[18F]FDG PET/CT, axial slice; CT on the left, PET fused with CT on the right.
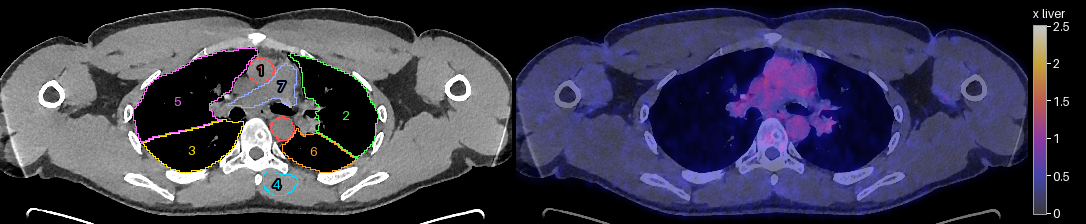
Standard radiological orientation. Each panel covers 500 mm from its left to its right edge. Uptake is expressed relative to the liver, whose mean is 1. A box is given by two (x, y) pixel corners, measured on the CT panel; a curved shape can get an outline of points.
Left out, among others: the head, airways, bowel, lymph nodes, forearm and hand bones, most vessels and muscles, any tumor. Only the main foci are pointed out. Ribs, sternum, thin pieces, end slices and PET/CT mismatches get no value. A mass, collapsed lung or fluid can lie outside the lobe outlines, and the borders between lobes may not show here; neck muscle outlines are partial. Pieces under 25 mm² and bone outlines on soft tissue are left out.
The slice passes through the chest.
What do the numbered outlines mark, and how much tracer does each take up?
1: aorta, about 0.9 x liver
2: upper lobe of the left lung, about 0.2 x liver
3: lower lobe of the right lung, about 0.2 x liver
4: left paraspinal muscles, about 0.3 x liver
5: upper lobe of the right lung, about 0.2 x liver
6: lower lobe of the left lung, about 0.3 x liver
7: pulmonary artery, about 0.8 x liver
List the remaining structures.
Right paraspinal muscles: (214, 168)-(253, 195); about 0.3 x liver
Left humerus: (445, 75)-(470, 101); about 0.2 x liver
Right humerus: (38, 81)-(65, 107); about 0.2 x liver
Left scapula: outline (381, 171) (387, 173) (383, 181) (362, 187) (342, 199) (342, 194) (345, 191)
Right scapula: outline (129, 173) (140, 174) (151, 180) (153, 184) (168, 191) (172, 199) (148, 187) (129, 183) (126, 179) (126, 174)
Sternum: (241, 33)-(268, 46)
Vertebrae (parts of two levels): (224, 119)-(286, 173) and (255, 176)-(261, 184); about 0.6 x liver
Right ribs: (194, 49)-(207, 58) and (141, 71)-(160, 87) and (124, 105)-(133, 121) and (129, 131)-(140, 153) and (228, 142)-(239, 155) and (166, 168)-(213, 182)
Left ribs: (301, 49)-(311, 56) and (352, 72)-(370, 88) and (378, 105)-(385, 121) and (372, 132)-(382, 153) and (273, 144)-(282, 156) and (312, 168)-(356, 184)